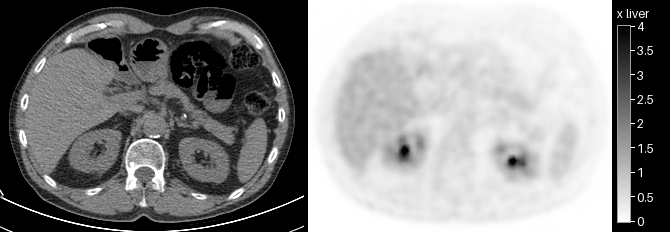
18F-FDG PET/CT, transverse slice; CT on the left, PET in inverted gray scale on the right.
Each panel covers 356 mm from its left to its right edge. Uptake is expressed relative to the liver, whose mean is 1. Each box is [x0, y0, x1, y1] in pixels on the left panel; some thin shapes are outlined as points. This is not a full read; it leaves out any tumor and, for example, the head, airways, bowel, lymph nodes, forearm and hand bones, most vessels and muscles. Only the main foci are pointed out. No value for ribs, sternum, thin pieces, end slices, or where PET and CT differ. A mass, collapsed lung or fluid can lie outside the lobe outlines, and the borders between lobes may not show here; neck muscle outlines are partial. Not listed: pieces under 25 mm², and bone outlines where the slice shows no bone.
The slice passes through the abdomen.
[{"structure": "left adrenal", "location": "[175, 118, 193, 127]"}, {"structure": "left kidney", "location": "[179, 137, 228, 182]", "uptake": "about 1.2 x liver"}, {"structure": "right kidney", "location": "[69, 128, 120, 172]", "uptake": "about 1.4 x liver"}, {"structure": "liver", "location": "[25, 49, 133, 173]", "uptake": "here 1.0 times the whole liver's mean"}, {"structure": "pancreas", "location": "outline 160,80 177,87 193,109 201,110 226,127 232,127 232,143 225,143 201,125 191,116 179,96 152,94 151,87", "uptake": "about 0.6 x liver"}, {"structure": "spleen", "location": "[237, 118, 266, 182]", "uptake": "about 0.7 x liver"}, {"structure": "stomach with its contents", "location": "[130, 37, 168, 81]", "uptake": "about 0.6 x liver"}, {"structure": "aorta", "location": "[144, 114, 167, 136]", "uptake": "about 0.7 x liver"}, {"structure": "IVC", "location": "[119, 104, 142, 112]"}, {"structure": "portal or splenic vein", "location": "[112, 90, 142, 100]"}, {"structure": "left paraspinal muscles", "location": "[151, 188, 205, 213]", "uptake": "about 0.3 x liver"}, {"structure": "right paraspinal muscles", "location": "[80, 186, 138, 211]", "uptake": "about 0.4 x liver"}, {"structure": "vertebrae (parts of two levels)", "location": "[126, 139, 164, 191] and [140, 200, 145, 205]", "uptake": "about 0.6 x liver"}, {"structure": "right ribs", "location": "[35, 58, 44, 72] and [21, 94, 27, 109] and [19, 130, 26, 145] and [44, 175, 55, 186] and [86, 188, 100, 194]"}, {"structure": "left ribs", "location": "[257, 39, 261, 47] and [272, 72, 279, 86] and [279, 108, 284, 121] and [269, 148, 276, 162] and [229, 189, 243, 198] and [192, 194, 206, 199]"}]
On PET there is increased uptake at [199, 156, 217, 168], in or next to the left kidney (peak above the display maximum of 4 x liver). On PET there is increased uptake at [89, 139, 101, 161], in or next to the right kidney (peak above the display maximum of 4 x liver).